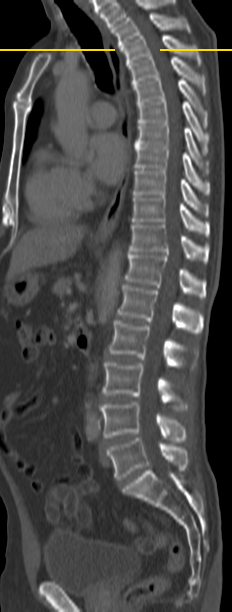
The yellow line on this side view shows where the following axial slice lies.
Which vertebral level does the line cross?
The line crosses the T3 vertebral body.
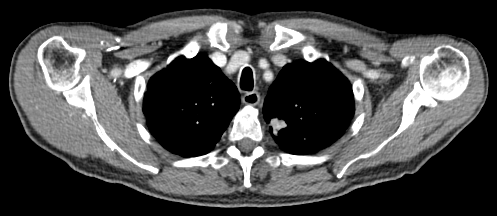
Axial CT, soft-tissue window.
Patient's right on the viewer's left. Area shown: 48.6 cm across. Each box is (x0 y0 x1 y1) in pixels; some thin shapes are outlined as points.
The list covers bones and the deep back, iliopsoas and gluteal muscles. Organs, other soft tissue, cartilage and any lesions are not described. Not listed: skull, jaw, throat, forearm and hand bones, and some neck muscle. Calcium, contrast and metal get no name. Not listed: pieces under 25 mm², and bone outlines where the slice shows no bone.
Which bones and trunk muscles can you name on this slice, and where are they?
| Structure | Location |
|---|---|
| T3 vertebra | (229 107 261 140) and outline 262,150 262,154 251,161 248,169 248,183 245,185 245,172 242,164 238,158 232,157 228,152 238,153 240,156 251,156 |
| part of T4 | (212 158 227 168) and (268 156 279 165) and (228 147 239 152) and (254 147 261 152) |
| left 1st rib | (303 47 328 61) |
| left 2nd rib | (352 81 362 100) |
| left 3rd rib | (352 115 362 134) |
| left 4th rib | (278 154 325 164) |
| right 1st rib | (166 42 198 63) |
| right 2nd rib | (135 78 144 101) |
| right 3rd rib | (137 124 150 143) |
| right 4th rib | (175 151 218 166) |
| left clavicle | (271 25 302 49) |
| right clavicle | (207 23 228 49) |
| left humerus | (419 45 469 100) |
| right humerus | (38 37 84 90) |
| left scapula | outline 416,82 436,104 422,105 401,132 375,153 353,161 338,176 350,161 374,151 396,132 402,120 404,101 |
| right scapula | outline 85,76 88,77 97,120 108,137 133,160 156,168 156,172 135,164 110,148 100,136 93,118 67,100 63,91 |
| left deep back muscles | (252 161 285 183) |
| right deep back muscles | (209 161 242 185) |